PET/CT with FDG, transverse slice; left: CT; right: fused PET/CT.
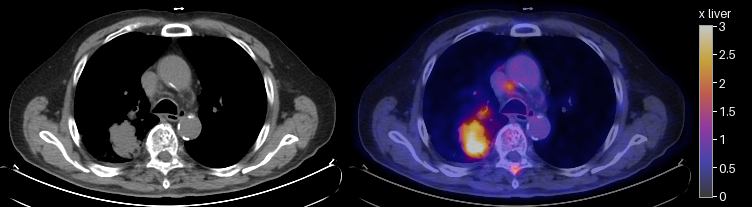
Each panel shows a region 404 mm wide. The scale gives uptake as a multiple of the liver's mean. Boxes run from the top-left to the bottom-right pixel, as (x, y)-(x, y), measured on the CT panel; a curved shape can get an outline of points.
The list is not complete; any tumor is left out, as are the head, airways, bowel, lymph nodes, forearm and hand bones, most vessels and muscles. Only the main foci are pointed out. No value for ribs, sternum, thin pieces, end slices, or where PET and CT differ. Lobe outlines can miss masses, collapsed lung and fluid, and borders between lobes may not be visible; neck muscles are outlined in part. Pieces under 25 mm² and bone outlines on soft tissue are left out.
Thoracic level.
The lower lobe of the left lung is at (185, 129)-(247, 167), about 0.2 x liver. Lower lobe of the right lung: (105, 160)-(122, 162). Upper lobe of the left lung, (178, 37)-(266, 148), about 0.2 x liver. Upper lobe of the right lung (75, 32)-(170, 160): about 0.3 x liver. The aorta is at (158, 55)-(189, 87) and (178, 115)-(200, 139), about 0.8 x liver. Left paraspinal muscles, (170, 170)-(196, 185), about 0.4 x liver. Right paraspinal muscles, (134, 169)-(161, 185), about 0.5 x liver. Left scapula: outline (288, 134) (294, 136) (296, 140) (282, 145) (263, 164) (248, 171) (242, 171) (244, 168) (260, 163) (278, 146) (283, 137). Right scapula: outline (43, 131) (51, 133) (62, 144) (68, 157) (88, 170) (86, 171) (74, 165) (55, 144) (42, 138) (40, 133). The sternum is at (162, 23)-(191, 36). Vertebrae (parts of two levels) (146, 125)-(187, 173) and (163, 179)-(168, 187): about 0.9 x liver. Right ribs at (104, 28)-(126, 42) and (74, 57)-(85, 84) and (69, 120)-(79, 145) and (93, 165)-(119, 176). Left ribs: (231, 37)-(255, 59) and (264, 77)-(272, 102) and (255, 125)-(268, 150) and (211, 165)-(237, 176).
Increased uptake in the chest, right of the midline, next to the upper lobe of the right lung covers (111, 106)-(142, 158) (peak above the display maximum of 3 x liver). Focal uptake in the chest, near the midline, next to the aorta, at (154, 81)-(165, 92): up to 2.1 x liver.